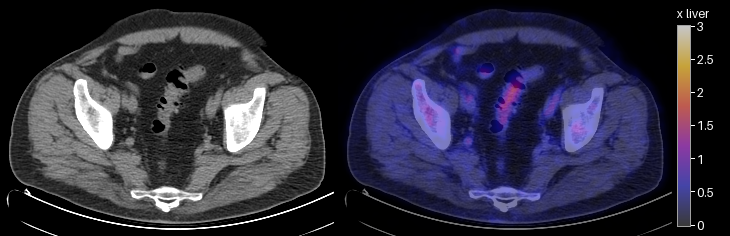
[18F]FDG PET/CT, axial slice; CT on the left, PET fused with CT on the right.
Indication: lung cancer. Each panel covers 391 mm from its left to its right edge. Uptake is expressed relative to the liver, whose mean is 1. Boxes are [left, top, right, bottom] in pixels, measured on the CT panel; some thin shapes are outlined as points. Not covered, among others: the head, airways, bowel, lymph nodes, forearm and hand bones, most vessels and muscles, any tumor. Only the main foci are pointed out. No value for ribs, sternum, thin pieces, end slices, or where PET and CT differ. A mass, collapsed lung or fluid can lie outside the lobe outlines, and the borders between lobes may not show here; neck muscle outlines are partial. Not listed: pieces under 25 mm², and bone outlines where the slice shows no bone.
Pelvic level.
Anatomy and uptake:
Left iliac or femoral artery: [215, 88, 222, 103]
Right iliac artery: [122, 93, 127, 106]
Left iliac vein: [206, 98, 217, 116]
Right iliac vein: [127, 98, 136, 111]
Left gluteus maximus: [202, 162, 295, 208]; mean uptake 0.3 times the liver's
Right gluteus maximus: [37, 150, 130, 205]; mean uptake 0.3 times the liver's
Left gluteus medius: [244, 96, 306, 162]; mean uptake 0.3 times the liver's
Right gluteus medius: [30, 85, 78, 155] and [83, 152, 94, 158]; mean uptake 0.4 times the liver's
Left gluteus minimus: outline 275,91 282,93 277,125 262,143 253,146 267,117 269,97; mean uptake 0.3 times the liver's
Right gluteus minimus: outline 59,80 67,83 72,113 91,143 78,138 61,119 55,99; mean uptake 0.4 times the liver's
Left iliopsoas: [223, 73, 275, 105]; mean uptake 0.4 times the liver's
Right iliopsoas: outline 71,70 76,70 103,87 115,91 118,96 116,108 112,112 106,111 91,96 86,83 75,77; mean uptake 0.5 times the liver's
Left ilium and acetabulum: [225, 88, 265, 151]; mean uptake 0.6 times the liver's
Right ilium: [73, 80, 111, 148]; mean uptake 0.7 times the liver's
Sacrum: [131, 187, 201, 211]; mean uptake 0.4 times the liver's